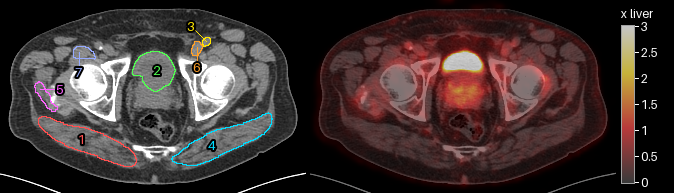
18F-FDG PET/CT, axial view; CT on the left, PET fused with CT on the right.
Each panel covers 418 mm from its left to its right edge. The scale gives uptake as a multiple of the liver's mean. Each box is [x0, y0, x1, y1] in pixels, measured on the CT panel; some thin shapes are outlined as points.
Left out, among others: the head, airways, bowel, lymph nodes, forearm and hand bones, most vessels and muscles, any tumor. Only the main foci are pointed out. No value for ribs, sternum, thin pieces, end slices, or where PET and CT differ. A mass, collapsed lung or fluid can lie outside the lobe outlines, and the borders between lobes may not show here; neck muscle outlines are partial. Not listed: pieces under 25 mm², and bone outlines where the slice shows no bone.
Pelvis.
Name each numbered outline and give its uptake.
1: right gluteus maximus, mean uptake 0.2 times the liver's
2: urinary bladder, peak over 3 x liver, where the scale ends
3: left femoral artery
4: left gluteus maximus, mean uptake 0.2 times the liver's
5: right gluteus medius, mean uptake 0.3 times the liver's
6: left femoral vein, mean uptake 0.8 times the liver's
7: right iliopsoas, mean uptake 0.4 times the liver's
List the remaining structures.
Right femoral artery: [94, 41, 102, 49]
Right femoral vein: [103, 44, 114, 55]
Left gluteus medius: [242, 96, 255, 114]; mean uptake 0.3 times the liver's
Left gluteus minimus: [236, 82, 247, 100]
Left iliopsoas: [206, 44, 233, 63]; mean uptake 0.3 times the liver's
Left ilium, acetabulum and superior pubic ramus: [177, 56, 226, 120]; mean uptake 0.5 times the liver's
Right hip bone around the acetabulum: outline 128,56 130,56 129,67 120,76 114,95 114,120 90,112 80,103 85,98 98,95 104,83 109,81 108,74 100,69 101,64; mean uptake 0.5 times the liver's
Sacrum: [133, 146, 176, 158]
Left femur: [200, 65, 234, 98]; mean uptake 0.2 times the liver's
Right femur: [69, 64, 106, 100] and [50, 87, 58, 105]; mean uptake 0.2 times the liver's
Increased uptake in or close to the urinary bladder lies at [133, 51, 171, 71]; peak over 3 x liver, where the scale ends.